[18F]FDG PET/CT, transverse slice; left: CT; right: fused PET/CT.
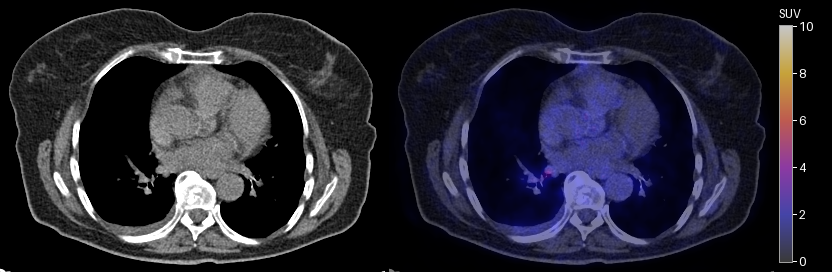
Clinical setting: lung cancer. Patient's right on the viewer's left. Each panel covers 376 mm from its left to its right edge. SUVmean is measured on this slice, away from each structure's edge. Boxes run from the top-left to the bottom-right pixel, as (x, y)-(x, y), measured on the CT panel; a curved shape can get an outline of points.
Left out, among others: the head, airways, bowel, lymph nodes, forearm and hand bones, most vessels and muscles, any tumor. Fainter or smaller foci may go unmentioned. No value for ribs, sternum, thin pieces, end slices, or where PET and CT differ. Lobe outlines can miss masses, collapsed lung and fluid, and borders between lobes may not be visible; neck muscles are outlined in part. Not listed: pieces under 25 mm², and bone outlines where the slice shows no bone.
Chest.
[{"structure": "lower lobe of the left lung", "location": "(221, 162)-(304, 236)", "uptake": "mean SUV 0.5"}, {"structure": "lower lobe of the right lung", "location": "(79, 128)-(172, 224) and (123, 122)-(156, 176)", "uptake": "mean SUV 0.5"}, {"structure": "middle lobe of the right lung", "location": "(82, 94)-(126, 142) and (139, 109)-(147, 127)", "uptake": "mean SUV 0.4"}, {"structure": "upper lobe of the left lung", "location": "outline (247, 62) (268, 69) (291, 94) (300, 116) (305, 165) (283, 161) (271, 164) (250, 162) (272, 135) (269, 106) (251, 82) (216, 67)", "uptake": "mean SUV 0.4"}, {"structure": "upper lobe of the right lung", "location": "(93, 57)-(181, 125)", "uptake": "mean SUV 0.3"}, {"structure": "heart muscle", "location": "(221, 89)-(269, 147)", "uptake": "mean SUV 0.9"}, {"structure": "left atrium", "location": "(170, 136)-(232, 168)", "uptake": "mean SUV 1.4"}, {"structure": "right atrium", "location": "(150, 97)-(166, 136)"}, {"structure": "right ventricle", "location": "(189, 74)-(234, 111)", "uptake": "mean SUV 1.4"}, {"structure": "aorta", "location": "(162, 105)-(200, 136) and (216, 172)-(243, 202)", "uptake": "mean SUV 1.6"}, {"structure": "left paraspinal muscles", "location": "(199, 229)-(231, 248)", "uptake": "mean SUV 0.7"}, {"structure": "right paraspinal muscles", "location": "(161, 228)-(191, 247)", "uptake": "mean SUV 0.7"}, {"structure": "left scapula", "location": "(311, 178)-(336, 215)"}, {"structure": "right scapula", "location": "(54, 173)-(68, 196)"}, {"structure": "sternum", "location": "(180, 50)-(214, 63)"}, {"structure": "vertebrae (parts of two levels)", "location": "outline (187, 171) (195, 172) (211, 186) (214, 191) (212, 204) (212, 197) (200, 184) (185, 184) (176, 190) (176, 180) (182, 172) and (176, 189)-(183, 202) and (187, 205)-(206, 208) and (202, 214)-(214, 224) and (182, 216)-(191, 222) and (181, 220)-(212, 239)"}, {"structure": "right ribs", "location": "(93, 54)-(126, 84) and (73, 123)-(78, 147) and (72, 159)-(78, 181) and (79, 189)-(95, 219) and outline (176, 208) (180, 211) (179, 219) (164, 235) (146, 241) (129, 241) (124, 238) (144, 236) (161, 229) (174, 217)"}, {"structure": "left ribs", "location": "(286, 85)-(308, 135) and (307, 154)-(312, 171) and (304, 179)-(312, 198) and outline (217, 205) (221, 219) (232, 231) (255, 242) (239, 241) (226, 234) (216, 222) (213, 214) and (284, 206)-(301, 232)"}]